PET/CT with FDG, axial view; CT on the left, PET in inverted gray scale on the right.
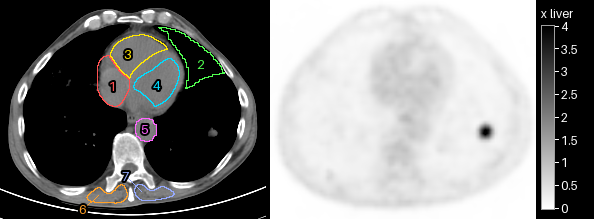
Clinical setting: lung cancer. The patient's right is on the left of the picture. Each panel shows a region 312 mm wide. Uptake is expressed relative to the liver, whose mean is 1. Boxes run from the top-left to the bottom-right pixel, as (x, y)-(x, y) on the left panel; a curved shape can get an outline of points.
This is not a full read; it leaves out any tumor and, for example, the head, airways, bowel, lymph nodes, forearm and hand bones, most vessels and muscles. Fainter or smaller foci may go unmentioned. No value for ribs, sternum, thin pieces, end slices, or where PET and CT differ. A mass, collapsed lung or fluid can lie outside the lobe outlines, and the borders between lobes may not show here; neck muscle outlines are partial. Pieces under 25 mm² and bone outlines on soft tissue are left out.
The slice passes through the chest.
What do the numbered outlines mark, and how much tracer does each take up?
1: right atrium, about 0.8 x liver
2: upper lobe of the left lung, about 0.1 x liver
3: right ventricle, about 0.7 x liver
4: left ventricle, about 0.8 x liver
5: aorta, about 0.8 x liver
6: right paraspinal muscles, about 0.4 x liver
7: left paraspinal muscles, about 0.4 x liver
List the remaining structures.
Lower lobe of the left lung: (145, 74)-(239, 181); about 0.2 x liver
Lower lobe of the right lung: (24, 88)-(125, 185); about 0.2 x liver
Heart muscle: outline (168, 49) (179, 55) (186, 75) (175, 102) (167, 109) (158, 111) (155, 107) (171, 96) (178, 83) (180, 70) (175, 60) (171, 57) (163, 59) (138, 76) (132, 85) (130, 78) (142, 63)
Left atrium: (129, 90)-(153, 109); about 0.8 x liver
Sternum: (117, 16)-(142, 22)
Vertebrae (parts of two levels): (106, 133)-(154, 191) and (129, 189)-(133, 200); about 0.8 x liver
Right ribs: (34, 53)-(50, 73) and (18, 84)-(26, 102) and (19, 117)-(23, 135) and (24, 152)-(36, 174) and (61, 188)-(84, 195)
Left ribs: (220, 60)-(232, 77) and (238, 89)-(247, 106) and (237, 119)-(244, 136) and (212, 152)-(231, 175) and (170, 182)-(191, 187)
A focus of increased uptake lies in the left lung field, in or next to the lower lobe of the left lung, at (209, 124)-(222, 138); peak above the display maximum of 4 x liver.